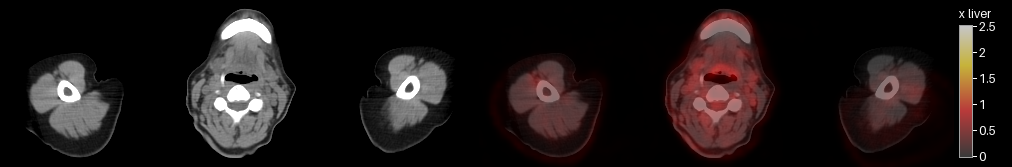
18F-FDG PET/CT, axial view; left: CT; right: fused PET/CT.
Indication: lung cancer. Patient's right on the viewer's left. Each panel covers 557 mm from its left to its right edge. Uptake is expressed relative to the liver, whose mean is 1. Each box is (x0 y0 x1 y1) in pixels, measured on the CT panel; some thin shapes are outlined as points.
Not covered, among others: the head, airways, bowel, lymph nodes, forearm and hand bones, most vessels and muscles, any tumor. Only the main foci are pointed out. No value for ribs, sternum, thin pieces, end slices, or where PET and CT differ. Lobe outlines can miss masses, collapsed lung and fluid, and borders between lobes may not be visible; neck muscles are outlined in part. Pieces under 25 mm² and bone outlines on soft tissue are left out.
Level of the middle cervical spine.
Outlined structures:
- Left humerus: (398 75 420 98); mean uptake 0.2 times the liver's
- Right humerus: (57 80 78 101); mean uptake 0.3 times the liver's
- Cervical vertebrae (parts of two levels): (228 86 248 100) and (214 98 243 115) and (242 101 260 114) and (233 115 240 122)